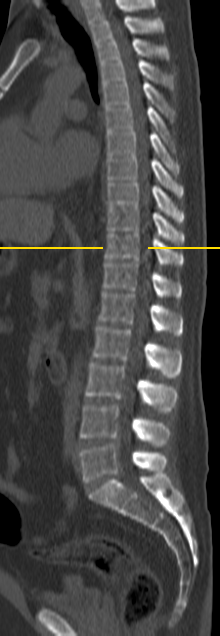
Sagittal CT along the spine; the yellow line, broken over the vertebra, marks the level of the next picture.
Level: T11.
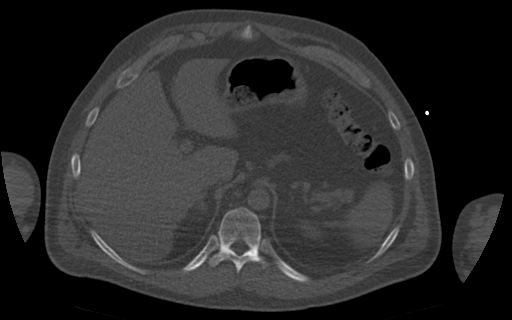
Transverse CT slice, bone window.
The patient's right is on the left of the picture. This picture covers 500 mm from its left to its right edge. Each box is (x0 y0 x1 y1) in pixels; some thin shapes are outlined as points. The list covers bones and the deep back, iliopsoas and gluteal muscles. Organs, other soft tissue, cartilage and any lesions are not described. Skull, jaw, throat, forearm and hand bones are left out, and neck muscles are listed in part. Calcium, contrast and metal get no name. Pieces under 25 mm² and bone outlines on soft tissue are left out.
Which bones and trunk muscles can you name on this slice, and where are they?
The T11 vertebra is at (209 207 267 271). The left rib 8 is at (388 110 399 128). Left rib 9 at (405 158 413 178). Left rib 10 at (369 226 399 260). The left rib 11 is at (276 259 308 282) and (262 241 273 255). Right rib 7 at (117 70 128 86). The right rib 8 is at (86 107 99 125). The right rib 9 is at (72 153 79 175). The right rib 10 is at outline 91,230 94,230 124,263 143,272 135,271 107,254 95,242. Right rib 11 at outline 213,236 217,240 216,248 198,266 183,271 183,267 201,252. Left paraspinal muscles: (243 266 303 297). The right paraspinal muscles are at (174 264 233 291).